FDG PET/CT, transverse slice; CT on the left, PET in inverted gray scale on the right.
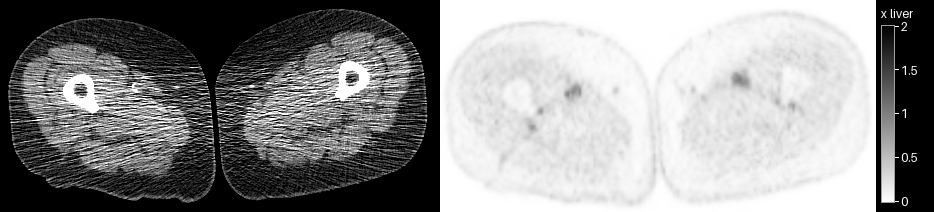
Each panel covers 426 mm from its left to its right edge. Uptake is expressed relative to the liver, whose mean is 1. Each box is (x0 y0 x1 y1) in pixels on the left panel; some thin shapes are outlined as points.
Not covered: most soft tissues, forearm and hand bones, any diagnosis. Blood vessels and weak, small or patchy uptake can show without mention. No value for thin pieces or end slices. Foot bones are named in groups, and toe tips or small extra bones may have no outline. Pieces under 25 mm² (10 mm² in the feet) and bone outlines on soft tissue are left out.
The slice passes through the thighs.
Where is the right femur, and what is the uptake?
At (62 74 98 113); about 0.1 x liver.
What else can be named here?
Left femur: (335 61 369 100); about 0.1 x liver